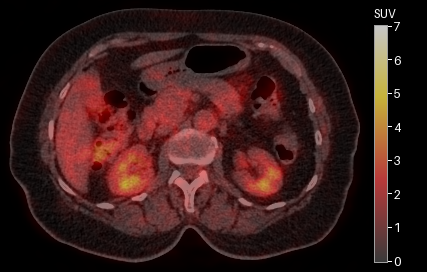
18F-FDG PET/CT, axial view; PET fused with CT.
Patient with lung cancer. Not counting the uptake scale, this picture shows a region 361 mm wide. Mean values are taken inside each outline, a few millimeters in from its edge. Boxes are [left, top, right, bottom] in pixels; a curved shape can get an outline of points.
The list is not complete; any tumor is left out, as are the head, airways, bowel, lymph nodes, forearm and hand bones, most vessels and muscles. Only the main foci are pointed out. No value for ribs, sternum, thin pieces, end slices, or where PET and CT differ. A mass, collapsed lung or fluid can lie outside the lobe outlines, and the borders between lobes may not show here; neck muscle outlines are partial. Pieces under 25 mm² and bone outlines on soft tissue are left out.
Abdominal level.
On this slice:
Gallbladder: [74, 71, 101, 108]; mean SUV 2.0
Left kidney: [233, 148, 281, 196]; mean SUV 2.7
Right kidney: [108, 144, 153, 194]; mean SUV 3.1
Liver: [56, 86, 92, 191] and [131, 49, 179, 68]; mean SUV 1.8
Pancreas: [144, 83, 196, 120] and [216, 88, 239, 111]; mean SUV 1.8
Stomach with its contents: [140, 43, 250, 90]; mean SUV 0.4
Aorta: [193, 109, 215, 130]; mean SUV 1.9
IVC: [157, 117, 179, 134]
Left paraspinal muscles: [197, 186, 258, 230]; mean SUV 0.9
Right paraspinal muscles: [117, 188, 181, 231]; mean SUV 0.9
Left psoas muscle: [216, 154, 221, 171]
Right psoas muscle: [159, 151, 167, 171]
Vertebrae (parts of two levels): [176, 129, 203, 137] and [173, 154, 212, 163] and [168, 171, 178, 183] and [200, 171, 207, 182] and outline 199,177 203,178 204,182 193,192 193,210 188,211 185,208 184,191 174,181 181,178 190,184
Right ribs: [60, 83, 69, 97] and [48, 120, 53, 137] and [59, 178, 73, 193] and [131, 194, 146, 199] and [96, 203, 112, 208]
Left ribs: [310, 98, 313, 111] and [316, 131, 321, 143] and [307, 175, 316, 190] and [239, 198, 252, 205] and [267, 201, 284, 208]
On PET there is increased uptake at [121, 178, 136, 187], in or next to the right kidney (SUV up to 4.8 here).